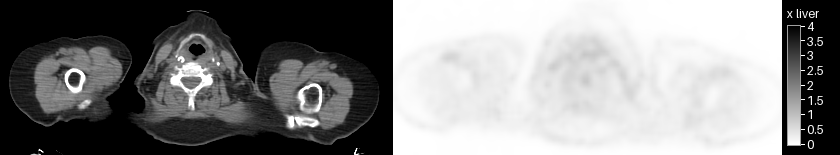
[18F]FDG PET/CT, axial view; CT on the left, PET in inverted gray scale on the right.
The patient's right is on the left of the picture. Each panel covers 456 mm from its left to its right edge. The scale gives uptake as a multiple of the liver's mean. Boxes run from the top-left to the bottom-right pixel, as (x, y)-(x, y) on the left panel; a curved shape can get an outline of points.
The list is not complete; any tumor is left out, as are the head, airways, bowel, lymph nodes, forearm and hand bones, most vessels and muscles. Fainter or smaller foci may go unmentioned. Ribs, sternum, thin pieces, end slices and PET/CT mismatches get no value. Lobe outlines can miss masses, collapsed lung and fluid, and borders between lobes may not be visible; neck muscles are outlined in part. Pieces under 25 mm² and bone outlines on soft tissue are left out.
The slice passes through the middle of the neck.
Structures:
Left deep back muscles (part): (200, 102)-(207, 107)
Left clavicle: (289, 117)-(293, 125)
Left humerus: (299, 83)-(321, 113); mean uptake 0.3 times the liver's
Right humerus: (65, 68)-(83, 91); mean uptake 0.2 times the liver's
Left scapula: (295, 112)-(316, 125)
Cervical vertebrae (parts of three levels): (185, 63)-(195, 67) and (170, 65)-(211, 95) and (188, 98)-(193, 109)